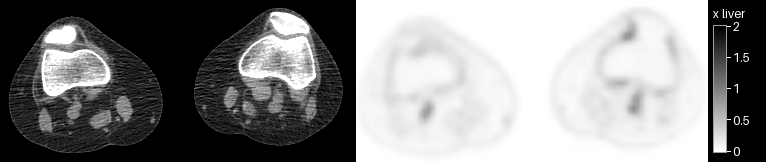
[18F]FDG PET/CT, axial slice; left: CT; right: PET, darker meaning more uptake.
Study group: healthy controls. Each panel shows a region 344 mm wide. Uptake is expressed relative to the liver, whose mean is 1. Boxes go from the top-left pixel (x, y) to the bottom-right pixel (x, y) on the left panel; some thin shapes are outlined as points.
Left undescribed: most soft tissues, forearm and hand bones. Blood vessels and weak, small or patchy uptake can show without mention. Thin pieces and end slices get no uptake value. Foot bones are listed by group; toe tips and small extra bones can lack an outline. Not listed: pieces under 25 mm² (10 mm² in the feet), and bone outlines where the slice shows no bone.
At or near the knees.
[{"structure": "left femur", "location": "(239, 35) to (315, 90)", "uptake": "mean uptake 0.1 times the liver's"}, {"structure": "right femur", "location": "(41, 49) to (110, 96)", "uptake": "mean uptake 0.1 times the liver's"}, {"structure": "left patella", "location": "(270, 12) to (308, 34)", "uptake": "mean uptake 0.1 times the liver's"}, {"structure": "right patella", "location": "(45, 25) to (76, 44)", "uptake": "mean uptake 0.2 times the liver's"}]